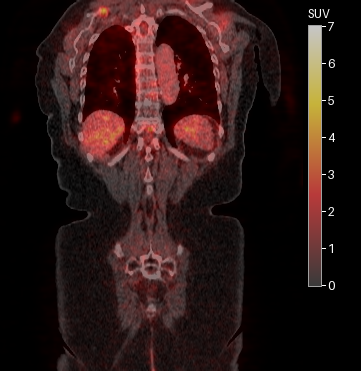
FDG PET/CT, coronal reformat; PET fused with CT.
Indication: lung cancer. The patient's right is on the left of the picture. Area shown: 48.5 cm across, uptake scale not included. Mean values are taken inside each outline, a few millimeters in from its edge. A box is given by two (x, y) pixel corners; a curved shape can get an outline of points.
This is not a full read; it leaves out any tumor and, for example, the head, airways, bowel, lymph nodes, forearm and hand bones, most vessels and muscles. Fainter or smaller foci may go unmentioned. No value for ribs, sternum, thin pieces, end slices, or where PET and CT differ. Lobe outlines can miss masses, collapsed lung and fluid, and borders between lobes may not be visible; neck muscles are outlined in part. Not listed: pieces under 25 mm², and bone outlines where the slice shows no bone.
The plane lies in the back part of the trunk.
[{"structure": "liver", "location": "(83, 111)-(123, 156)", "uptake": "SUVmean 2.6"}, {"structure": "left lower lobe", "location": "(156, 32)-(217, 143)", "uptake": "SUVmean 0.8, well below the liver"}, {"structure": "right lower lobe", "location": "(83, 34)-(134, 138)", "uptake": "SUVmean 0.8, well below the liver"}, {"structure": "left upper lobe", "location": "(159, 17)-(208, 55)", "uptake": "SUVmean 0.7, well below the liver"}, {"structure": "right upper lobe", "location": "(97, 26)-(126, 40)"}, {"structure": "spleen", "location": "(173, 116)-(212, 149)", "uptake": "SUVmean 2.2, below the liver"}, {"structure": "aorta", "location": "(155, 45)-(178, 106)", "uptake": "SUVmean 1.9, below the liver"}, {"structure": "left deep back muscles", "location": "(152, 150)-(191, 256) and (145, 0)-(162, 16)", "uptake": "SUVmean 0.7"}, {"structure": "right deep back muscles", "location": "(105, 150)-(147, 258) and (121, 2)-(139, 20)", "uptake": "SUVmean 0.5"}, {"structure": "left gluteus maximus", "location": "(165, 259)-(186, 331)", "uptake": "SUVmean 0.5"}, {"structure": "right gluteus maximus", "location": "(110, 257)-(137, 329)", "uptake": "SUVmean 0.5"}, {"structure": "left ilium", "location": "(177, 245)-(181, 252)"}, {"structure": "right ilium", "location": "(114, 244)-(122, 256)"}, {"structure": "sacrum and coccyx", "location": "(126, 245)-(175, 280) and (146, 304)-(154, 316)", "uptake": "SUVmean 0.8"}, {"structure": "left scapula", "location": "outline (187, 2) (192, 6) (201, 6) (207, 2) (210, 4) (201, 14) (205, 21) (212, 21) (217, 24) (220, 30) (220, 40) (227, 45) (228, 50) (222, 50) (219, 44) (217, 28) (211, 23) (202, 20) (201, 16) (190, 10)", "uptake": "SUVmean 1.0"}, {"structure": "right scapula", "location": "outline (93, 13) (94, 16) (90, 22) (90, 27) (89, 29) (87, 29) (86, 31) (83, 31) (81, 35) (78, 37) (77, 40) (75, 41) (75, 48) (76, 51) (78, 52) (78, 55) (76, 56) (74, 60) (74, 63) (72, 68) (70, 68) (69, 62) (70, 61) (70, 58) (73, 57) (74, 39) (76, 38) (76, 36) (79, 35) (82, 28) (83, 30) (84, 28) (90, 23) (90, 19) (87, 15) (92, 15)"}, {"structure": "vertebrae (parts of 13 levels)", "location": "(140, 6)-(143, 12) and (156, 9)-(160, 16) and (124, 15)-(126, 18) and (132, 15)-(153, 23) and (132, 22)-(153, 40) and (136, 41)-(151, 53) and (136, 54)-(153, 66) and (136, 67)-(153, 80) and (137, 79)-(156, 91) and (136, 92)-(158, 104) and (136, 107)-(159, 119) and (135, 122)-(159, 132) and (137, 137)-(141, 149) and (152, 137)-(158, 149) and (145, 148)-(151, 160) and (144, 167)-(151, 181) and (147, 185)-(151, 192)", "uptake": "SUVmean 1.5"}, {"structure": "right ribs", "location": "(125, 26)-(132, 31) and (89, 34)-(98, 44) and (83, 52)-(88, 63) and (80, 67)-(86, 76) and (80, 81)-(84, 89) and (80, 96)-(84, 106) and (79, 112)-(81, 121) and (79, 133)-(82, 140) and (109, 146)-(128, 164) and (87, 154)-(92, 160)"}, {"structure": "left ribs", "location": "(168, 9)-(183, 14) and (152, 24)-(157, 31) and (197, 26)-(204, 33) and (205, 41)-(212, 50) and (211, 54)-(217, 63) and (213, 67)-(218, 78) and (215, 82)-(218, 93) and (218, 101)-(220, 111) and (159, 124)-(163, 132) and (218, 126)-(222, 136) and (171, 148)-(186, 158) and (208, 152)-(212, 160)"}]
There is a focus of increased uptake in the lower neck or upper chest, right of the midline (peak SUV 4.4 in this picture), at (101, 7)-(105, 12).